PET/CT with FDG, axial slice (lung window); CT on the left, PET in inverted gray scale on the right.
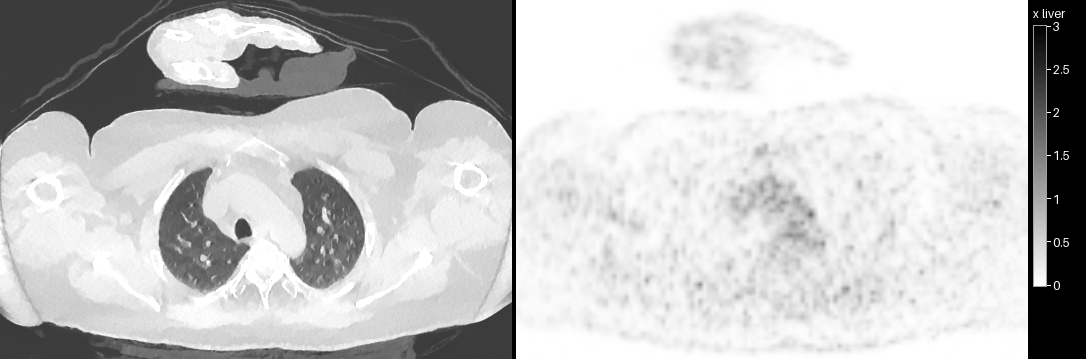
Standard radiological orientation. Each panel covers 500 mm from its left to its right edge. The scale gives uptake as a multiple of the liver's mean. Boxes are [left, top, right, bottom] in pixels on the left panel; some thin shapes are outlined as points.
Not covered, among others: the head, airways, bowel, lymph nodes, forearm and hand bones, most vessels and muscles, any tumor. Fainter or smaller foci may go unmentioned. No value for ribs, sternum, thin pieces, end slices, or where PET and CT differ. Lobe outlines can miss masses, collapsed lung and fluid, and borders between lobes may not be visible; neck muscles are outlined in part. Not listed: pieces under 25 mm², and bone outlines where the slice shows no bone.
The slice passes through the chest.
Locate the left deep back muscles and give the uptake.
At [271, 290, 299, 315]; mean uptake 0.3 times the liver's.
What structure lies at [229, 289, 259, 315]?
Right deep back muscles, mean uptake 0.2 times the liver's.
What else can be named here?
Left scapula: outline 424,249 432,255 429,265 411,272 397,288 358,306 359,301 364,298 395,286 405,273 413,268
Right ribs: outline 180,170 183,170 183,174 170,194 166,196 162,206 155,212 155,201 160,197 167,182 and [151, 250, 163, 278] and outline 244,262 245,272 234,288 227,291 225,297 221,295 208,303 198,303 194,300 194,298 203,298 209,293 216,292 231,282 240,272
Right humerus: [26, 174, 63, 209]; mean uptake 0.4 times the liver's
Left humerus: [454, 161, 487, 194]; mean uptake 0.3 times the liver's
Vertebrae (parts of two levels): [245, 240, 281, 265] and [267, 264, 297, 297] and [247, 269, 261, 282] and [258, 283, 271, 309] and [233, 284, 246, 295]
Aorta: [233, 177, 304, 254]; mean uptake 0.8 times the liver's
Sternum: [230, 138, 280, 158]
Left ribs: [324, 165, 347, 186] and [366, 224, 374, 255] and outline 285,259 290,272 318,292 330,292 351,282 354,282 353,286 344,294 328,301 308,295 307,290 297,289 284,273 281,265
Left upper lobe: [290, 166, 364, 289]; mean uptake 0.2 times the liver's
Right upper lobe: [158, 164, 248, 292]; mean uptake 0.2 times the liver's
Right scapula: outline 101,253 105,253 109,266 119,273 123,282 133,292 154,300 158,309 127,291 114,277 96,271 93,260; mean uptake 0.3 times the liver's